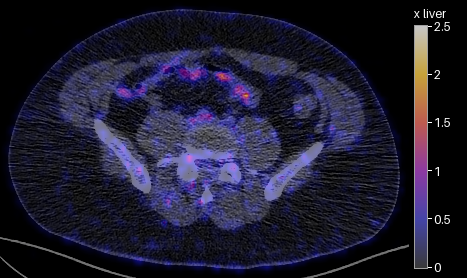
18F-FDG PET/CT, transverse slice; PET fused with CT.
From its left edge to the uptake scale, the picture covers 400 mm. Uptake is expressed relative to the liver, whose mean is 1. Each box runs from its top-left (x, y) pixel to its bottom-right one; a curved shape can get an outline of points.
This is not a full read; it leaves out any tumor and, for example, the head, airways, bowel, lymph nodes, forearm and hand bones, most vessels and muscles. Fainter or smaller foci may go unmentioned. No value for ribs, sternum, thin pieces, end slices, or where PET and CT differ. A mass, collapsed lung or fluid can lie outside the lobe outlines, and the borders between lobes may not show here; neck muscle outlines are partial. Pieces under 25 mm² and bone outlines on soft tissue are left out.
Level of the iliac crests.
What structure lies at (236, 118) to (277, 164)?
Left psoas, mean uptake 0.2 times the liver's.
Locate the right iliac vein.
At (187, 118) to (197, 124).
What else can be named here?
Left ilium: outline (316, 142) (323, 144) (320, 152) (284, 184) (277, 198) (267, 200) (264, 190) (270, 179); mean uptake 0.4 times the liver's
Right iliacus: (113, 130) to (138, 157)
Right gluteus medius: (96, 144) to (127, 178); mean uptake 0.2 times the liver's
Right iliac artery: (196, 108) to (207, 120)
Right deep back muscles: (153, 176) to (198, 223); mean uptake 0.3 times the liver's
Left iliac vein: (207, 116) to (223, 123)
Right ilium: outline (96, 118) (146, 168) (151, 182) (149, 192) (133, 184) (121, 159) (101, 140) (93, 127); mean uptake 0.5 times the liver's
Left iliac artery: (224, 114) to (235, 124)
Vertebrae (parts of two levels): outline (187, 145) (196, 150) (231, 155) (227, 158) (195, 158) (192, 161) (195, 170) (190, 170) (183, 177) (178, 173) (177, 164) (158, 166) (161, 159) (178, 158) (186, 153) and (221, 162) to (240, 180) and (185, 173) to (195, 180) and (219, 173) to (232, 181) and (202, 188) to (211, 201); mean uptake 0.5 times the liver's
Left deep back muscles: (212, 185) to (263, 226); mean uptake 0.2 times the liver's
Right psoas: (136, 111) to (184, 155); mean uptake 0.1 times the liver's
Left gluteus medius: (288, 173) to (312, 192)